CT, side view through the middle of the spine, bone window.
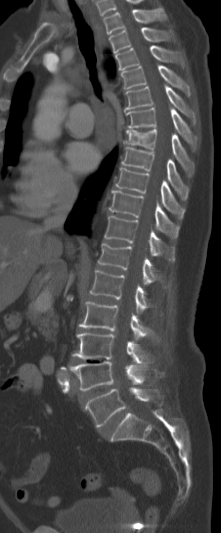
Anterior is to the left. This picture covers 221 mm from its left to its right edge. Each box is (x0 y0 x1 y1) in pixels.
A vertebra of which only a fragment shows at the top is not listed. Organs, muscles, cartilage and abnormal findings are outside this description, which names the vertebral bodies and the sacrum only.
The vertebral bodies shown are:
C7: (98 0 113 12) (only partly shown)
T1: (104 15 121 30)
T2: (111 31 129 49)
T3: (117 51 137 68)
T4: (122 69 146 88)
T5: (128 89 152 107)
T6: (131 110 154 127)
T7: (129 131 155 148)
T8: (125 149 153 169)
T9: (118 169 147 192)
T10: (111 191 142 215)
T11: (106 217 136 240)
T12: (100 246 130 268)
L1: (94 272 121 297)
L2: (84 302 116 328)
L3: (79 333 112 358)
L4: (75 362 111 389)
L5: (87 391 122 425)
Sacrum and coccyx: (109 408 191 505)